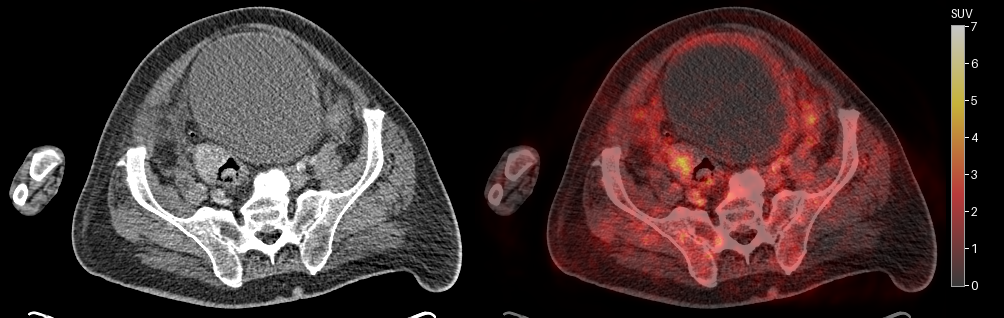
[18F]FDG PET/CT, transverse slice; left: CT; right: fused PET/CT.
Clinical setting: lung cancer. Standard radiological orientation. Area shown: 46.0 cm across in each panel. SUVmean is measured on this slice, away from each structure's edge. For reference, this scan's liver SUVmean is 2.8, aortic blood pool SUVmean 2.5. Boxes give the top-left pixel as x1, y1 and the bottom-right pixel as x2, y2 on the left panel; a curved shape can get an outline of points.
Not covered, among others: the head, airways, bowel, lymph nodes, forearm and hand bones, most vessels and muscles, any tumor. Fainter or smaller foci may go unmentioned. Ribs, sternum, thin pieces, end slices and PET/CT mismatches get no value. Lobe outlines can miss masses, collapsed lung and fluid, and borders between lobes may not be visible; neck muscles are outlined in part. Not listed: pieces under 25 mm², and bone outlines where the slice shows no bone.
The slice passes through the pelvis.
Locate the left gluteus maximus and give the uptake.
At x1=334 y1=223 x2=404 y2=263; SUVmean 0.5.
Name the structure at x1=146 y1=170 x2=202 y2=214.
Right iliopsoas, SUVmean 1.2.
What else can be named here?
Left deep back muscles: x1=278 y1=251 x2=300 y2=273; SUVmean 1.1
Right iliac vein: x1=211 y1=190 x2=222 y2=200
Right gluteus medius: x1=109 y1=200 x2=204 y2=257; SUVmean 1.5
Left gluteus medius: outline 392,138 410,150 413,160 410,197 382,219 353,234 340,236 338,226 343,218 388,176; SUVmean 1.0
Left ilium: outline 363,109 384,112 379,132 382,165 379,173 337,221 330,253 321,268 312,274 301,259 300,246 322,211 323,192 328,190 337,194 350,189 368,166 371,147; SUVmean 1.8
Right deep back muscles: x1=243 y1=254 x2=267 y2=279; SUVmean 1.1
Left iliac artery: x1=300 y1=76 x2=307 y2=112 and x1=309 y1=157 x2=314 y2=163
Right gluteus minimus: x1=138 y1=206 x2=151 y2=214
Right gluteus maximus: x1=137 y1=251 x2=211 y2=283; SUVmean 1.0
Left iliac vein: x1=285 y1=123 x2=300 y2=153 and x1=286 y1=169 x2=310 y2=186
Left iliopsoas: x1=314 y1=129 x2=370 y2=189; SUVmean 1.6
Right ilium: outline 138,146 145,147 143,173 154,199 177,217 188,218 202,210 202,217 216,234 214,236 230,244 239,261 242,269 239,286 228,285 215,274 211,257 193,237 144,208 135,199 128,182 128,170 123,163 118,163 125,163 128,150; SUVmean 1.8
Sacrum: x1=203 y1=175 x2=324 y2=263; SUVmean 1.6
There is also increased uptake at x1=203 y1=159 x2=209 y2=166 (peak SUV 4.8 in this picture), outside the named organs.